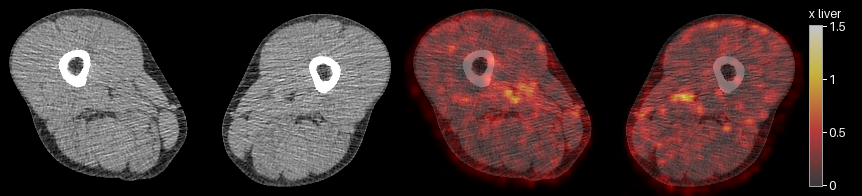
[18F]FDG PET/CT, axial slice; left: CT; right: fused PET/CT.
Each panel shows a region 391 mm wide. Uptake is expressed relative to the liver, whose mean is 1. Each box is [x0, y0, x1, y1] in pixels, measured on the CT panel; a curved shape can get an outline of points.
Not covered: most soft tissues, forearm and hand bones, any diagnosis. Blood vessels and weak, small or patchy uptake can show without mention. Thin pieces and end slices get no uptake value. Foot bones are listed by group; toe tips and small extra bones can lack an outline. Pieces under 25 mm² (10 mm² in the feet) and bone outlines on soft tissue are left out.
Thigh level.
On this slice:
Left femur: [309, 55, 340, 93]; mean uptake 0.1 times the liver's
Right femur: [59, 49, 90, 87]; mean uptake 0.2 times the liver's